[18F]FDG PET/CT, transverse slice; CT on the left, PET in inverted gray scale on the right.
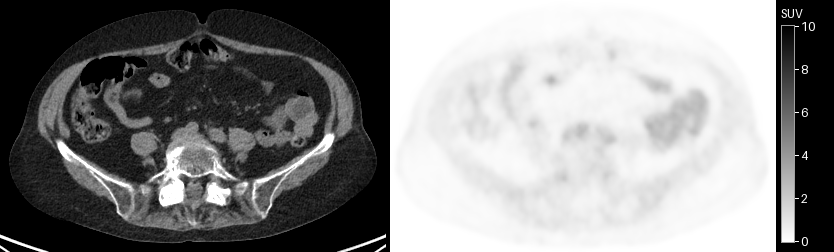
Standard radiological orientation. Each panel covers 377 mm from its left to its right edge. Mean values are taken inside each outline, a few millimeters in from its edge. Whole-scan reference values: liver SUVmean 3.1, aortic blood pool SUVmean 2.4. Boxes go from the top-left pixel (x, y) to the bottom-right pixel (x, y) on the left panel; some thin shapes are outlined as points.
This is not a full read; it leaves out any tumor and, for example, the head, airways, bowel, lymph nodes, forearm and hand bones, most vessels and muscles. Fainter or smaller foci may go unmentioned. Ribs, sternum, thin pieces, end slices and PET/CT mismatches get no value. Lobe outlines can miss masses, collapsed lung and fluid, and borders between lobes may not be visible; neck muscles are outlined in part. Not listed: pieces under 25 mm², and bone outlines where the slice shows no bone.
Lower abdomen, at the iliac crests.
Anatomy and uptake:
Left iliac artery: (209, 129) to (225, 143)
Right common iliac artery: (186, 122) to (198, 132)
Left common iliac vein: (187, 133) to (202, 139)
Right common iliac vein: (172, 129) to (185, 140)
Left deep back muscles: (201, 208) to (249, 229); SUVmean 0.8
Right deep back muscles: (136, 202) to (186, 229); SUVmean 0.9
Left gluteus medius: outline (325, 153) (328, 159) (319, 171) (297, 187) (278, 194) (283, 182) (294, 171); SUVmean 0.8
Right gluteus medius: outline (64, 160) (83, 168) (106, 190) (108, 197) (98, 195) (74, 179) (64, 168); SUVmean 0.9
Left psoas: (228, 130) to (253, 155); SUVmean 0.9
Right psoas: (132, 133) to (157, 157); SUVmean 0.8
Left ilium: outline (327, 133) (333, 133) (329, 147) (281, 181) (262, 218) (252, 202) (255, 181) (287, 168) (317, 147); SUVmean 1.2
Right ilium: outline (58, 140) (102, 174) (130, 185) (133, 208) (126, 218) (118, 213) (104, 186) (84, 167) (62, 155); SUVmean 1.1
Sacrum: (235, 182) to (247, 194) and (141, 185) to (149, 193) and (221, 189) to (230, 194)
Vertebra: (150, 145) to (234, 181) and (166, 189) to (181, 204) and (209, 193) to (220, 203); SUVmean 1.1